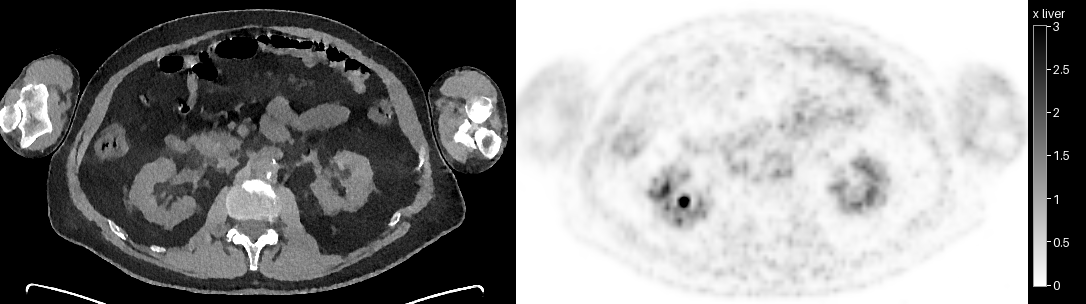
PET/CT with FDG, axial view; CT on the left, PET in inverted gray scale on the right.
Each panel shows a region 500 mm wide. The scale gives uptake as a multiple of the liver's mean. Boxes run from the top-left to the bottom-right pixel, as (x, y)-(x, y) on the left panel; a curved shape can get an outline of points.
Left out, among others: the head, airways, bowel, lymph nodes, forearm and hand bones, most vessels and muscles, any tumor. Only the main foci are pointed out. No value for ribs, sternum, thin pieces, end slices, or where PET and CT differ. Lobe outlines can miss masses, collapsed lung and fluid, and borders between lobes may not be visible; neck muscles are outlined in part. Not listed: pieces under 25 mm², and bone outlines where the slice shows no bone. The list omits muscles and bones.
Abdomen.
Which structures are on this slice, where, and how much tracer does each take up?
The left kidney is at (312, 150)-(372, 212), mean uptake 1.1 times the liver's. Right kidney, (129, 160)-(194, 228), mean uptake 1.1 times the liver's. Pancreas, (195, 130)-(240, 159), mean uptake 0.6 times the liver's. The aorta is at (255, 156)-(275, 177), mean uptake 0.8 times the liver's. Inferior vena cava at (218, 158)-(234, 168).
Increased uptake in or close to the right kidney lies at (145, 183)-(153, 196) and (162, 196)-(173, 207); highest among them: peak above 3 times the liver's mean, the top of the scale.